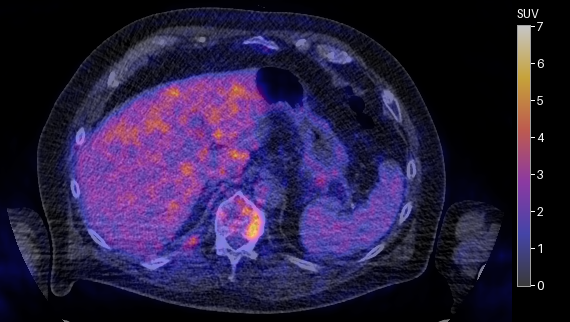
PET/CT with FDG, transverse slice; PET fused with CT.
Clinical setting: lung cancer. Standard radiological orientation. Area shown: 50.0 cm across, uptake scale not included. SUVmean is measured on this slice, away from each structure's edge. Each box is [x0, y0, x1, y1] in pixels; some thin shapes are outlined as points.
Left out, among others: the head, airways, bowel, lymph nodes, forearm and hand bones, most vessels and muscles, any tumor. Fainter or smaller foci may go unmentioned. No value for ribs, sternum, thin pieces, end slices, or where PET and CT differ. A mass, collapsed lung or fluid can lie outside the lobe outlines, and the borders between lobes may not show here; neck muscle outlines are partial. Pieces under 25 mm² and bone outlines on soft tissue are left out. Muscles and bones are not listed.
The slice passes through the abdomen.
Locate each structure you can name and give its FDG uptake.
Structures:
- Right adrenal gland: [200, 185, 214, 202]
- Liver: [78, 68, 267, 247]; SUVmean 2.7
- Spleen: [298, 160, 402, 257]; SUVmean 1.9
- Stomach: [254, 64, 347, 182]; SUVmean 1.0
- Aorta: [254, 180, 282, 207]; SUVmean 1.6
- Inferior vena cava: [209, 166, 237, 184]; SUVmean 2.8
- Portal and splenic vein: [200, 134, 210, 148] and [345, 188, 353, 205]
Focal uptake in the spine, at [247, 213, 259, 237]: peak SUV 5.7 in this picture.